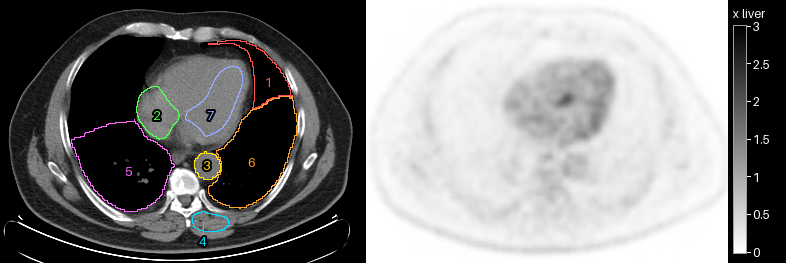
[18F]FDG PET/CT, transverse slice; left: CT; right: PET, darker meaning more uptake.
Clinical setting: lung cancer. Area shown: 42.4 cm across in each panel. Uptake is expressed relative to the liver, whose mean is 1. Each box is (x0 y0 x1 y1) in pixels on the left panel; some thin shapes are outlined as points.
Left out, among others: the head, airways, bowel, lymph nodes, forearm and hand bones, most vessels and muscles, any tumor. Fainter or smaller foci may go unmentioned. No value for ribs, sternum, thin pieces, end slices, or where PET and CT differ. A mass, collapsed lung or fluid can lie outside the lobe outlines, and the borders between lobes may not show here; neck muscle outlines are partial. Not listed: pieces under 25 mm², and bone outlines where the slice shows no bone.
Chest.
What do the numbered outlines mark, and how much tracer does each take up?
1: left upper lobe, mean uptake 0.2 times the liver's
2: right atrium, mean uptake 0.8 times the liver's
3: aorta, mean uptake 0.8 times the liver's
4: left deep back muscles, mean uptake 0.3 times the liver's
5: right lower lobe, mean uptake 0.3 times the liver's
6: left lower lobe, mean uptake 0.3 times the liver's
7: left ventricle, mean uptake 1.0 times the liver's
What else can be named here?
Right middle lobe: (69 36 161 138); mean uptake 0.2 times the liver's
Myocardium: outline 230,59 239,60 245,65 250,79 249,89 232,132 223,140 211,142 206,137 222,129 232,114 243,85 241,69 236,65 224,67 214,77 202,100 189,108 184,117 182,107 208,73 222,61; mean uptake 1.3 times the liver's
Left atrium: (177 121 205 145); mean uptake 0.9 times the liver's
Right ventricle: (158 55 221 108); mean uptake 0.8 times the liver's
Right deep back muscles: (146 213 183 233); mean uptake 0.3 times the liver's
Left scapula: (304 154 315 168)
Right scapula: (49 163 65 180)
Sternum: (167 30 185 38)
Vertebrae (parts of three levels): (171 170 197 197) and (192 198 199 204) and (172 199 179 205) and (171 205 200 216) and (186 220 189 226)
Right ribs: (67 57 82 85) and (60 117 70 153) and outline 81,181 105,205 130,220 115,219 101,210 87,195 and (159 191 172 212)
Left ribs: (286 72 296 92) and (297 111 304 137) and outline 291,163 290,171 278,192 267,204 256,211 267,200 269,194 and (200 190 222 212)